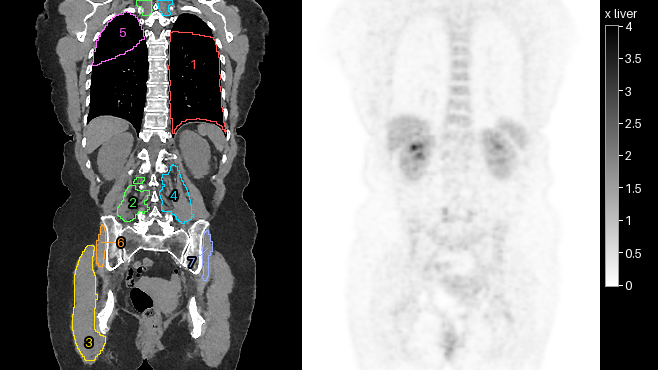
[18F]FDG PET/CT, coronal view; CT on the left, PET in inverted gray scale on the right.
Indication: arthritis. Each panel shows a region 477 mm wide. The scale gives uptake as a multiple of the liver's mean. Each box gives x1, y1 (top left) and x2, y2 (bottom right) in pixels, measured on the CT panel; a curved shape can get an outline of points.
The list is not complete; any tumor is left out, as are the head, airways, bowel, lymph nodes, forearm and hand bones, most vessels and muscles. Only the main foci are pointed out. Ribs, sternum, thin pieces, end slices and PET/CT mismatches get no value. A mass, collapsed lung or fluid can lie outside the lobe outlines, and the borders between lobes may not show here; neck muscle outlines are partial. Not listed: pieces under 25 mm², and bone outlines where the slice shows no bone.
The plane lies in the back part of the trunk.
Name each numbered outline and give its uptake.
1: left lower lobe, mean uptake 0.1 times the liver's
2: right deep back muscles, mean uptake 0.3 times the liver's
3: right gluteus maximus, mean uptake 0.2 times the liver's
4: left deep back muscles, mean uptake 0.2 times the liver's
5: right upper lobe, mean uptake 0.1 times the liver's
6: right gluteus medius, mean uptake 0.2 times the liver's
7: left gluteus medius, mean uptake 0.2 times the liver's
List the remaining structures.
Left kidney: x1=179 y1=130 x2=210 y2=178; mean uptake 1.1 times the liver's
Right kidney: x1=96 y1=131 x2=132 y2=179; mean uptake 1.3 times the liver's
Liver: x1=86 y1=115 x2=127 y2=151; here 1.0 times the whole liver's mean
Right lower lobe: x1=87 y1=40 x2=147 y2=133; mean uptake 0.2 times the liver's
Left upper lobe: x1=172 y1=14 x2=213 y2=36; mean uptake 0.2 times the liver's
Spleen: x1=197 y1=122 x2=224 y2=150; mean uptake 0.9 times the liver's
Left gluteus maximus: x1=199 y1=252 x2=231 y2=363; mean uptake 0.2 times the liver's
Left ilium: x1=183 y1=219 x2=208 y2=274; mean uptake 0.5 times the liver's
Left hip bone: x1=189 y1=295 x2=204 y2=338; mean uptake 0.3 times the liver's
Right ilium: x1=100 y1=215 x2=122 y2=270; mean uptake 0.5 times the liver's
Right hip bone: x1=96 y1=289 x2=113 y2=333; mean uptake 0.3 times the liver's
Sacrum: x1=119 y1=226 x2=188 y2=263; mean uptake 0.5 times the liver's
Left scapula: outline 199,0 218,0 215,1 213,5 214,8 224,16 225,26 232,32 232,38 230,40 227,39 223,17 204,1
Right scapula: outline 86,0 95,2 110,0 103,1 96,5 92,13 86,17 85,31 83,39 81,40 78,38 77,32 84,28 84,17 93,9 91,2
Vertebrae (parts of 16 levels): x1=154 y1=2 x2=157 y2=9 and x1=169 y1=5 x2=172 y2=9 and x1=138 y1=6 x2=143 y2=13 and x1=148 y1=10 x2=163 y2=16 and x1=145 y1=17 x2=153 y2=24 and x1=159 y1=17 x2=168 y2=24 and x1=147 y1=29 x2=165 y2=43 and x1=148 y1=45 x2=165 y2=56 and x1=148 y1=57 x2=167 y2=69 and x1=148 y1=70 x2=167 y2=81 and x1=146 y1=84 x2=167 y2=95 and x1=144 y1=97 x2=167 y2=110 and x1=144 y1=112 x2=166 y2=126 and x1=142 y1=129 x2=166 y2=140 and x1=138 y1=149 x2=148 y2=170 and x1=156 y1=149 x2=175 y2=171 and x1=138 y1=162 x2=143 y2=173 and x1=162 y1=164 x2=167 y2=170 and x1=128 y1=169 x2=133 y2=174 and x1=147 y1=174 x2=158 y2=185 and x1=139 y1=184 x2=143 y2=189 and x1=150 y1=191 x2=157 y2=200 and x1=148 y1=205 x2=161 y2=215 and x1=140 y1=212 x2=143 y2=218 and x1=137 y1=212 x2=153 y2=226 and x1=165 y1=214 x2=167 y2=218 and x1=158 y1=215 x2=171 y2=228; mean uptake 0.8 times the liver's
Right ribs: x1=118 y1=7 x2=133 y2=13 and x1=103 y1=12 x2=116 y2=23 and x1=140 y1=20 x2=144 y2=23 and x1=145 y1=30 x2=148 y2=36 and x1=94 y1=31 x2=100 y2=40 and x1=89 y1=49 x2=93 y2=56 and x1=86 y1=65 x2=91 y2=73 and x1=85 y1=80 x2=89 y2=89 and x1=86 y1=95 x2=89 y2=105 and x1=84 y1=114 x2=86 y2=124 and x1=82 y1=137 x2=84 y2=145 and x1=86 y1=161 x2=89 y2=166 and x1=96 y1=177 x2=100 y2=180
Left ribs: x1=183 y1=6 x2=197 y2=11 and x1=170 y1=16 x2=175 y2=21 and x1=207 y1=21 x2=213 y2=30 and x1=165 y1=30 x2=169 y2=35 and x1=215 y1=39 x2=220 y2=48 and x1=165 y1=41 x2=167 y2=46 and x1=219 y1=55 x2=224 y2=63 and x1=220 y1=70 x2=224 y2=79 and x1=221 y1=87 x2=224 y2=98 and x1=223 y1=107 x2=226 y2=118 and x1=227 y1=130 x2=228 y2=139 and x1=167 y1=132 x2=170 y2=138 and x1=222 y1=155 x2=224 y2=161
Increased uptake in or close to the right kidney lies at x1=108 y1=144 x2=119 y2=150 and x1=114 y1=152 x2=119 y2=156; highest among them: peak uptake 3.4 times the liver's mean.